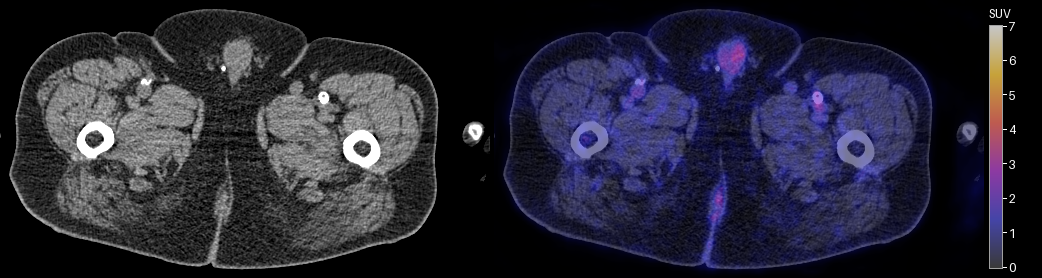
PET/CT with FDG, axial view; CT on the left, PET fused with CT on the right.
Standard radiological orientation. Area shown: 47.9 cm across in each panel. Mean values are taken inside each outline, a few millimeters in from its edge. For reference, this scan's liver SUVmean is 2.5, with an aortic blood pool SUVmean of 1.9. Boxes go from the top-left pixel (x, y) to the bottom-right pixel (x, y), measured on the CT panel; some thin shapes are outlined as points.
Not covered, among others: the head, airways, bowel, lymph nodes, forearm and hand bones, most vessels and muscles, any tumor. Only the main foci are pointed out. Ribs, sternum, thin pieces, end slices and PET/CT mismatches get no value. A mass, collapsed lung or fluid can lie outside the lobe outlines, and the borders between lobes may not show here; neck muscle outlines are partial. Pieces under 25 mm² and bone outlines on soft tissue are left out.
Level of the upper thighs, below the pelvic bones.
[{"structure": "left gluteus maximus", "location": "(312, 183) to (388, 242)", "uptake": "mean SUV 0.6"}, {"structure": "right gluteus maximus", "location": "(63, 175) to (134, 220)", "uptake": "mean SUV 0.6"}, {"structure": "left femur", "location": "(343, 129) to (380, 168)", "uptake": "mean SUV 0.7"}, {"structure": "right femur", "location": "(77, 121) to (113, 158)", "uptake": "mean SUV 1.0"}]